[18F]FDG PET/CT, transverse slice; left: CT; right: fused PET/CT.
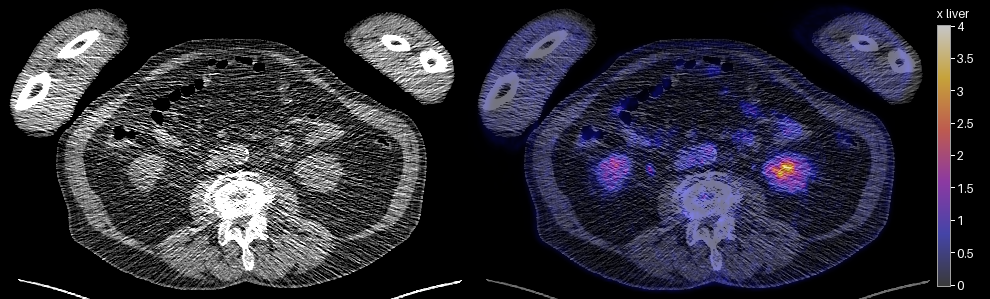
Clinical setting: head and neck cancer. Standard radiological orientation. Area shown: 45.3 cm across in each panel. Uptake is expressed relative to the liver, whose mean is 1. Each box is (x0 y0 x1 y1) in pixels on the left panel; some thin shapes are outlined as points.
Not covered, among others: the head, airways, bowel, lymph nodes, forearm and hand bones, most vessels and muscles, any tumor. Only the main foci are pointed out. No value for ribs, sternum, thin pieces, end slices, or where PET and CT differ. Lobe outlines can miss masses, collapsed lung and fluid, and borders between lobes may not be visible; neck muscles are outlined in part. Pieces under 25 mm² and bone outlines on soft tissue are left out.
Abdominal level.
[{"structure": "left kidney", "location": "(292 153 344 194)", "uptake": "mean uptake 1.7 times the liver's"}, {"structure": "right kidney", "location": "(125 153 166 194)"}, {"structure": "aorta", "location": "(226 146 247 166)", "uptake": "mean uptake 0.9 times the liver's"}, {"structure": "inferior vena cava", "location": "(205 156 225 171)"}, {"structure": "left deep back muscles", "location": "(255 228 323 275)", "uptake": "mean uptake 0.3 times the liver's"}, {"structure": "right deep back muscles", "location": "(166 237 240 278)", "uptake": "mean uptake 0.2 times the liver's"}, {"structure": "left psoas", "location": "(273 180 295 213)", "uptake": "mean uptake 0.2 times the liver's"}, {"structure": "right psoas", "location": "(190 185 208 222)", "uptake": "mean uptake 0.2 times the liver's"}, {"structure": "vertebrae (parts of two levels)", "location": "(213 174 268 244) and (229 225 259 269)", "uptake": "mean uptake 0.4 times the liver's"}]
Increased uptake in or close to the left kidney lies at (304 161 326 178); peak uptake 3.6 times the liver's mean.